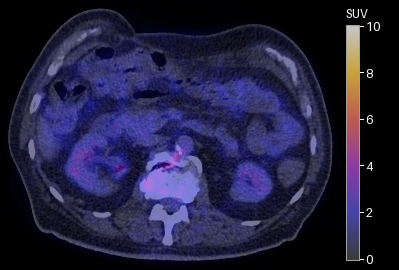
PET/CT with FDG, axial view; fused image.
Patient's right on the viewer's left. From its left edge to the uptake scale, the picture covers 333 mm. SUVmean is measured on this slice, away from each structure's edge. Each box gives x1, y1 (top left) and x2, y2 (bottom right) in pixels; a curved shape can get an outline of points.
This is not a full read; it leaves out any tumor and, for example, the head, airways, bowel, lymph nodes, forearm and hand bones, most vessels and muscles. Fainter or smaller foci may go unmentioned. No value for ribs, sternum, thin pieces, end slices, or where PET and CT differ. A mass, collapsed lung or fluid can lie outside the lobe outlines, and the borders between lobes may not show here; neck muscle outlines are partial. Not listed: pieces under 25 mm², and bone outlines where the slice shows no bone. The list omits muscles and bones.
Abdomen.
Structures:
Left kidney: x1=229 y1=161 x2=272 y2=202; SUVmean 2.2
Right kidney: x1=65 y1=132 x2=116 y2=194; SUVmean 2.2
Liver: x1=37 y1=116 x2=58 y2=157
Pancreas: x1=125 y1=109 x2=164 y2=135; SUVmean 1.8
Aorta: x1=176 y1=135 x2=193 y2=152; SUVmean 2.0
Inferior vena cava: x1=137 y1=135 x2=161 y2=145